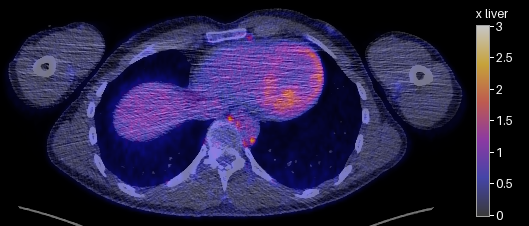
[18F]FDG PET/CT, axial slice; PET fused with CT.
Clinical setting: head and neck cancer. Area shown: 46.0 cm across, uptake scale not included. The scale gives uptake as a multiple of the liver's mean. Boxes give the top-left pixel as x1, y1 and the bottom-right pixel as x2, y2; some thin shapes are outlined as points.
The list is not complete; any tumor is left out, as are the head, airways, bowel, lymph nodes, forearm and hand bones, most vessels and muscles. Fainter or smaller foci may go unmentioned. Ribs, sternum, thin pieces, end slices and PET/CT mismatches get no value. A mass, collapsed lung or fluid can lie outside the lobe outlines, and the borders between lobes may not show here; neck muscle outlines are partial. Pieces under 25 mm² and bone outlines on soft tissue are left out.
Level of the lung bases and upper abdomen.
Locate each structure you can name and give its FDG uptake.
On this slice:
Liver: x1=122 y1=92 x2=179 y2=132; here 1.0 times the whole liver's mean
Left lower lobe: x1=251 y1=104 x2=359 y2=189; mean uptake 0.3 times the liver's
Right lower lobe: x1=94 y1=81 x2=210 y2=186 and x1=165 y1=88 x2=181 y2=95; mean uptake 0.4 times the liver's
Right middle lobe: x1=116 y1=50 x2=188 y2=91; mean uptake 0.3 times the liver's
Left upper lobe: x1=317 y1=52 x2=357 y2=104; mean uptake 0.2 times the liver's
Myocardium: outline 292,43 303,43 317,54 323,69 322,91 317,101 300,115 286,119 264,118 247,102 250,88 267,60; mean uptake 1.0 times the liver's
Right atrium: x1=199 y1=83 x2=209 y2=90
Left ventricle: x1=264 y1=49 x2=315 y2=108; mean uptake 1.0 times the liver's
Right ventricle: x1=199 y1=38 x2=292 y2=101; mean uptake 0.8 times the liver's
Aorta: x1=240 y1=121 x2=259 y2=140; mean uptake 0.9 times the liver's
Inferior vena cava: x1=194 y1=101 x2=224 y2=120; mean uptake 0.8 times the liver's
Left deep back muscles: x1=229 y1=173 x2=285 y2=205; mean uptake 0.2 times the liver's
Right deep back muscles: x1=170 y1=171 x2=220 y2=202; mean uptake 0.3 times the liver's
Left humerus: x1=409 y1=65 x2=432 y2=85; mean uptake 0.2 times the liver's
Right humerus: x1=33 y1=56 x2=55 y2=77; mean uptake 0.1 times the liver's
Sternum: x1=206 y1=28 x2=245 y2=42
Vertebrae (parts of two levels): x1=204 y1=147 x2=221 y2=164 and x1=233 y1=154 x2=243 y2=164 and x1=219 y1=165 x2=241 y2=187
Right ribs: x1=130 y1=45 x2=151 y2=62 and x1=97 y1=82 x2=105 y2=94 and x1=88 y1=103 x2=93 y2=116 and x1=90 y1=128 x2=95 y2=143 and outline 203,146 206,148 206,153 194,172 178,183 168,185 192,163 and x1=95 y1=156 x2=103 y2=173 and x1=119 y1=184 x2=141 y2=196
Left ribs: x1=309 y1=36 x2=331 y2=53 and x1=357 y1=83 x2=365 y2=99 and x1=363 y1=109 x2=368 y2=122 and x1=355 y1=135 x2=362 y2=151 and x1=245 y1=149 x2=270 y2=180 and x1=337 y1=166 x2=351 y2=182 and x1=299 y1=190 x2=317 y2=196